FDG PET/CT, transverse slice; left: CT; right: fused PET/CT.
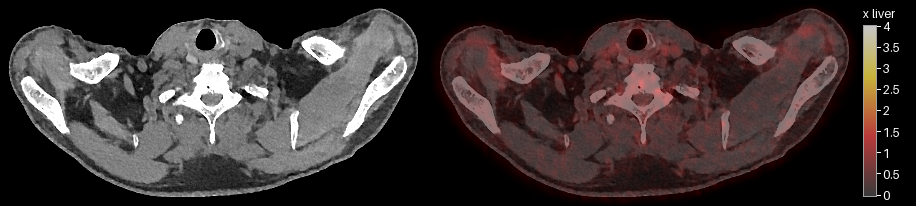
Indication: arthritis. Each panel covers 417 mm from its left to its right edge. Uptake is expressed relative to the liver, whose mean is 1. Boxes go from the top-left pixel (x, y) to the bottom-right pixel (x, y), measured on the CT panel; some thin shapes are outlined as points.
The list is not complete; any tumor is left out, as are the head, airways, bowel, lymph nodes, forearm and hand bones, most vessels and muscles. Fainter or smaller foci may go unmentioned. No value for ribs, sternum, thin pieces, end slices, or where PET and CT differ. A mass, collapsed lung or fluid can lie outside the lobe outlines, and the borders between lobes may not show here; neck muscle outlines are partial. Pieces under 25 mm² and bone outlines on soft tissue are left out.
Lower neck and top of the chest.
[{"structure": "left thyroid lobe", "location": "(224, 38) to (231, 50)"}, {"structure": "right thyroid lobe", "location": "(185, 41) to (197, 63)"}, {"structure": "left deep back muscles", "location": "(218, 112) to (245, 147)", "uptake": "mean uptake 0.3 times the liver's"}, {"structure": "right deep back muscles", "location": "(178, 114) to (205, 147)", "uptake": "mean uptake 0.3 times the liver's"}, {"structure": "left clavicle", "location": "(298, 35) to (344, 63)", "uptake": "mean uptake 0.3 times the liver's"}, {"structure": "right clavicle", "location": "(69, 50) to (123, 81)", "uptake": "mean uptake 0.4 times the liver's"}, {"structure": "left scapula", "location": "outline (390, 50) (404, 62) (403, 75) (372, 102) (357, 130) (339, 144) (339, 137) (353, 118) (368, 85) (393, 64) (393, 59) (388, 57) and (293, 114) to (301, 144)", "uptake": "mean uptake 0.4 times the liver's"}, {"structure": "right scapula", "location": "outline (26, 81) (31, 81) (36, 88) (59, 102) (71, 138) (63, 135) (55, 122) (29, 100) (24, 89)", "uptake": "mean uptake 0.4 times the liver's"}, {"structure": "vertebrae (parts of three levels)", "location": "(194, 65) to (227, 87) and outline (224, 83) (240, 98) (236, 105) (217, 117) (211, 144) (206, 117) (182, 102) (175, 102) (184, 94) (190, 96) (195, 86) (216, 88) and (174, 112) to (183, 124)", "uptake": "mean uptake 0.6 times the liver's"}, {"structure": "right rib", "location": "(158, 85) to (186, 101)"}, {"structure": "left rib", "location": "(238, 84) to (268, 96)"}]